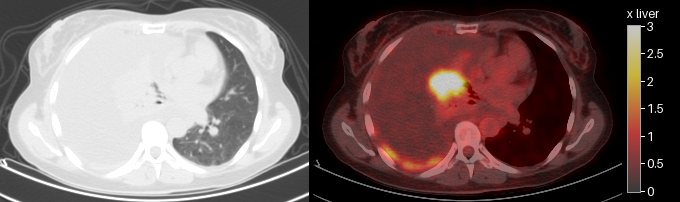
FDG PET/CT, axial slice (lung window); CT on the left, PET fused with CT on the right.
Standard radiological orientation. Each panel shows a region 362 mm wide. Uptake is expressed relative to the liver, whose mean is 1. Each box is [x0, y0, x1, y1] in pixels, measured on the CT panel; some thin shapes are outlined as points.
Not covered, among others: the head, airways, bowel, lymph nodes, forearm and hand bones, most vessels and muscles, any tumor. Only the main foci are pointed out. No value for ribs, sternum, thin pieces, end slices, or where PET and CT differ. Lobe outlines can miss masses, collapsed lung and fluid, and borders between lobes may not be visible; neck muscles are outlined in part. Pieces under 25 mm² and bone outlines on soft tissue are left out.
The slice passes through the chest.
On this slice:
Left lower lobe: [172, 110, 254, 166]; mean uptake 0.4 times the liver's
Left upper lobe: [207, 31, 258, 118]; mean uptake 0.3 times the liver's
Left atrium: [169, 83, 206, 106]; mean uptake 0.7 times the liver's
Right atrium: [162, 55, 173, 74]
Right ventricle: [190, 41, 216, 69]; mean uptake 0.7 times the liver's
Aorta: [176, 60, 198, 82] and [167, 117, 186, 136]; mean uptake 0.8 times the liver's
Left deep back muscles: [161, 164, 189, 181]; mean uptake 0.3 times the liver's
Right deep back muscles: [128, 164, 154, 181]; mean uptake 0.4 times the liver's
Left scapula: [254, 119, 280, 149]
Right scapula: [29, 123, 61, 154]
Sternum: [143, 24, 165, 33]
Vertebrae (parts of two levels): outline 150,122 163,127 166,133 164,150 178,167 173,167 165,158 157,160 162,149 156,144 148,149 153,160 144,159 134,167 145,153 143,128 and [154, 164, 160, 175]
Right ribs: [66, 38, 87, 62] and [50, 84, 56, 102] and [52, 115, 60, 136] and outline 140,144 143,150 129,171 115,176 107,176 126,164 133,157 and [65, 148, 81, 168]
Left ribs: [223, 35, 242, 49] and [256, 78, 262, 97] and [254, 113, 260, 131] and [231, 143, 248, 163] and outline 168,144 184,161 201,169 203,172 182,167 166,149
Focal uptake in the chest, right of the midline, at [115, 69, 156, 103]: peak over 3 x liver, where the scale ends. There is a focus of increased uptake in the chest, right of the midline, next to a right rib (peak uptake 2.0 times the liver's mean), at [70, 146, 85, 159]. A focus of increased uptake lies in the chest, right of the midline, next to a right rib, at [114, 158, 127, 164]; peak uptake 1.7 times the liver's mean. There is a focus of increased uptake in the chest, right of the midline (peak uptake 1.6 times the liver's mean), at [91, 162, 106, 167].